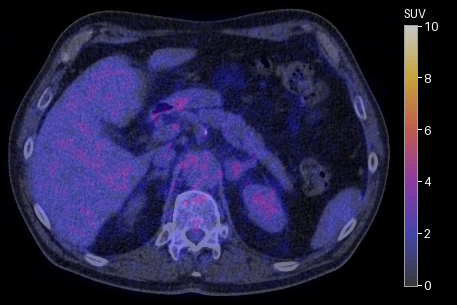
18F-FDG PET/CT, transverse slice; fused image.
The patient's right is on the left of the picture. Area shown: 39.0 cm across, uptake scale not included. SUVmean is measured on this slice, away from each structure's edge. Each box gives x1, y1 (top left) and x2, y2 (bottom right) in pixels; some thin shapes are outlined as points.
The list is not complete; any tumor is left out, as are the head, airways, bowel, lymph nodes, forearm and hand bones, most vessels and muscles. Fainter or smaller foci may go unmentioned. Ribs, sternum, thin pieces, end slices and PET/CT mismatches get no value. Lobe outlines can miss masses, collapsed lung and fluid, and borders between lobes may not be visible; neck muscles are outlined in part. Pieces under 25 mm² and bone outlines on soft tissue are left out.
The slice passes through the abdomen.
Anatomy and uptake:
- Left adrenal: x1=225 y1=158 x2=255 y2=179; mean SUV 2.9, above the liver
- Right adrenal: x1=147 y1=168 x2=169 y2=179
- Gallbladder: x1=99 y1=123 x2=113 y2=137
- Left kidney: x1=242 y1=185 x2=286 y2=231; mean SUV 2.6, above the liver
- Right kidney: x1=124 y1=194 x2=146 y2=224
- Liver: x1=31 y1=55 x2=150 y2=245 and x1=148 y1=48 x2=195 y2=68; mean SUV 2.2
- Pancreas: outline 216,108 240,115 261,135 263,147 281,161 291,178 291,190 285,190 254,153 244,150 241,140 234,134 200,119 178,119 181,111 197,114 201,109; mean SUV 1.8, below the liver
- Spleen: x1=312 y1=188 x2=360 y2=248; mean SUV 1.6, below the liver
- Stomach with its contents: x1=167 y1=88 x2=220 y2=108; mean SUV 2.3, similar to the liver
- Aorta: x1=184 y1=154 x2=220 y2=187; mean SUV 2.4, similar to the liver
- IVC: x1=153 y1=148 x2=175 y2=165; mean SUV 2.3, similar to the liver
- Portal or splenic vein: x1=151 y1=123 x2=178 y2=140 and x1=222 y1=131 x2=240 y2=147; mean SUV 1.6, below the liver
- Left paraspinal muscles: x1=202 y1=251 x2=266 y2=281; mean SUV 0.7
- Right paraspinal muscles: x1=121 y1=251 x2=189 y2=277; mean SUV 0.7
- Vertebra: x1=168 y1=191 x2=219 y2=259; mean SUV 2.1
- Right ribs: x1=38 y1=88 x2=50 y2=107 and x1=24 y1=137 x2=32 y2=156 and x1=34 y1=203 x2=49 y2=227 and x1=156 y1=224 x2=170 y2=245 and x1=84 y1=254 x2=106 y2=265
- Left ribs: x1=353 y1=95 x2=364 y2=117 and x1=368 y1=152 x2=377 y2=171 and x1=339 y1=218 x2=355 y2=239 and x1=221 y1=226 x2=227 y2=236 and x1=275 y1=262 x2=298 y2=270